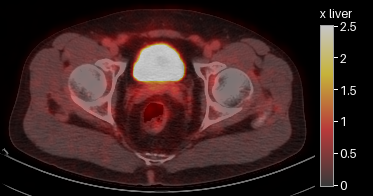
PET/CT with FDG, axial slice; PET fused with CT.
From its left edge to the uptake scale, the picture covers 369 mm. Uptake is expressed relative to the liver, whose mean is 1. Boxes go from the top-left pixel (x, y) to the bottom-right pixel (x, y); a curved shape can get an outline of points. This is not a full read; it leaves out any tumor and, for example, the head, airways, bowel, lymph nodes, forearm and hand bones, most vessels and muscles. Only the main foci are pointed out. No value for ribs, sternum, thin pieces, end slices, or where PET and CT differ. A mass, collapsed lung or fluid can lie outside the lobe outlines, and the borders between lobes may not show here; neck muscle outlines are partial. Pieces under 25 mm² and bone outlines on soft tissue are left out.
Pelvic level.
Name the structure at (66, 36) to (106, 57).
Right iliopsoas, mean uptake 0.3 times the liver's.
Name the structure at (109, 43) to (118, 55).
Right external iliac or femoral vein.
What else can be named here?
Left iliopsoas: (214, 43) to (253, 64); mean uptake 0.3 times the liver's
Right gluteus medius: (30, 68) to (57, 120); mean uptake 0.3 times the liver's
Left femur: (212, 68) to (252, 107); mean uptake 0.1 times the liver's
Right external iliac or femoral artery: (102, 39) to (110, 46)
Left external iliac or femoral vein: (203, 46) to (211, 57)
Right gluteus maximus: (28, 116) to (134, 170); mean uptake 0.2 times the liver's
Right femur: (68, 63) to (105, 101); mean uptake 0.2 times the liver's
Urinary bladder: (133, 43) to (182, 82); peak over 2.5 x liver, where the scale ends
Left gluteus medius: (265, 117) to (273, 124)
Left gluteus maximus: (171, 123) to (287, 169); mean uptake 0.2 times the liver's
Right gluteus minimus: (51, 85) to (76, 111)
Left gluteus minimus: (255, 76) to (268, 107)
Coccyx or lowest sacrum: (136, 153) to (173, 164)
Right ilium and acetabulum: (76, 59) to (124, 124); mean uptake 0.4 times the liver's
Left hip bone around the acetabulum: (195, 62) to (239, 129); mean uptake 0.4 times the liver's
Left femoral artery: (211, 40) to (219, 49)